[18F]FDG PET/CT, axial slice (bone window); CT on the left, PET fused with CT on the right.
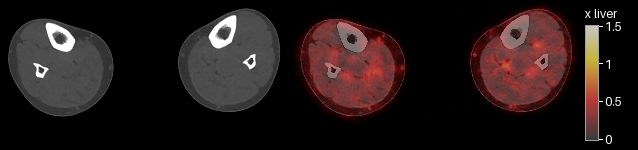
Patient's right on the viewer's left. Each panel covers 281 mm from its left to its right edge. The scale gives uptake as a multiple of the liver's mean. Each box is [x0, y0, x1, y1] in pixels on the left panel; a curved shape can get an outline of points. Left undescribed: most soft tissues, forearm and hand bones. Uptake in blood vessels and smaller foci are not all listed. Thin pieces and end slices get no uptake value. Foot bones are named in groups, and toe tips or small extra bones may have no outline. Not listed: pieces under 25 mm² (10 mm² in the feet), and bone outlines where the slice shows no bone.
Lower legs.
[{"structure": "left fibula", "location": "[244, 53, 255, 69]"}, {"structure": "right fibula", "location": "[34, 62, 48, 78]"}, {"structure": "left tibia", "location": "[209, 14, 237, 49]", "uptake": "mean uptake 0.1 times the liver's"}, {"structure": "right tibia", "location": "[46, 22, 74, 52]", "uptake": "mean uptake 0.1 times the liver's"}]